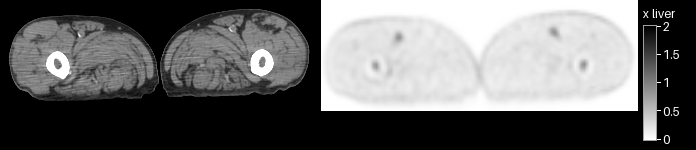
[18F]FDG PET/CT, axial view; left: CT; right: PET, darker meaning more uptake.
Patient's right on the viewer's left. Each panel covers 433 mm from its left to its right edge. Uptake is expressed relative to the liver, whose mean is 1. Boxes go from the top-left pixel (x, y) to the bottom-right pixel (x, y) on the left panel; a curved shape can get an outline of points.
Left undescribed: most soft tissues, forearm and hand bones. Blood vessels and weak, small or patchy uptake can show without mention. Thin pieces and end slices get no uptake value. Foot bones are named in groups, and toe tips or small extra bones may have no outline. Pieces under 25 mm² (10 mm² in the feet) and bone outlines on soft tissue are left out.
Thighs.
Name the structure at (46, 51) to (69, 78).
Right femur, mean uptake 0.3 times the liver's.
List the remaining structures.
Left femur: (250, 49) to (273, 76); mean uptake 0.3 times the liver's